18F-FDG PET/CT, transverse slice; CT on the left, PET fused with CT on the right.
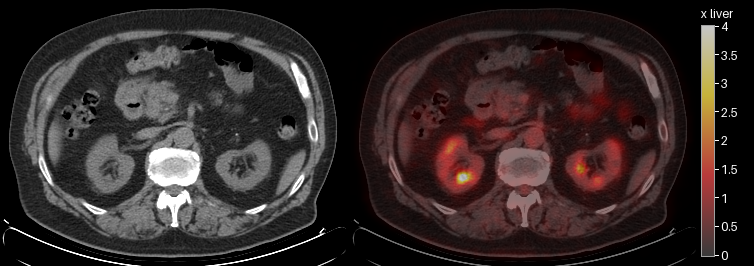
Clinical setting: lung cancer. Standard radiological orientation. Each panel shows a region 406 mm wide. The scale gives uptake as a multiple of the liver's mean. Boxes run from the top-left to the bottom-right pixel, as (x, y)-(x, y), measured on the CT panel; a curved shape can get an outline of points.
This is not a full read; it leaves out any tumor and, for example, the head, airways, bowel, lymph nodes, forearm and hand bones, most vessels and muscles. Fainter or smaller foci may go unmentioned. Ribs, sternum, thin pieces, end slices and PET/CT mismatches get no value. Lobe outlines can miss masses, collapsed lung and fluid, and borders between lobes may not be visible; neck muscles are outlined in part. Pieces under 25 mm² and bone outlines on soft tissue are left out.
Abdominal level.
Outlined structures:
- Left kidney: (215, 140)-(270, 189); about 0.9 x liver
- Right kidney: (86, 136)-(134, 192); about 1.3 x liver
- Liver: (48, 121)-(59, 164)
- Pancreas: (146, 81)-(174, 121) and (212, 93)-(222, 103); about 0.5 x liver
- Spleen: (276, 152)-(305, 194)
- Aorta: (173, 127)-(193, 147); about 0.8 x liver
- IVC: (142, 127)-(159, 137)
- Left paraspinal muscles: (180, 203)-(237, 235); about 0.3 x liver
- Right paraspinal muscles: (103, 205)-(168, 235); about 0.3 x liver
- Right psoas muscle: (145, 180)-(150, 188)
- Vertebrae (parts of two levels): (155, 172)-(197, 185) and (184, 191)-(190, 202) and (157, 192)-(163, 207) and (163, 195)-(184, 226)
- Right ribs: (39, 157)-(51, 184) and (83, 203)-(105, 213)
- Left ribs: (308, 120)-(317, 140) and (290, 175)-(303, 194) and (246, 205)-(265, 213)
On PET there is increased uptake at (227, 165)-(233, 172), in or next to the left kidney (up to 2.5 x liver). On PET there is increased uptake at (107, 172)-(121, 183), in or next to the right kidney (peak above the display maximum of 4 x liver).